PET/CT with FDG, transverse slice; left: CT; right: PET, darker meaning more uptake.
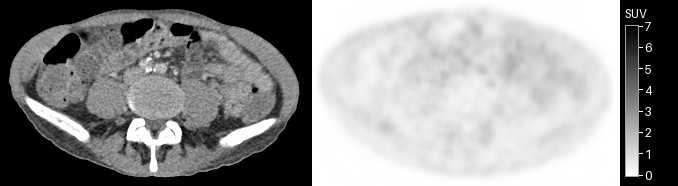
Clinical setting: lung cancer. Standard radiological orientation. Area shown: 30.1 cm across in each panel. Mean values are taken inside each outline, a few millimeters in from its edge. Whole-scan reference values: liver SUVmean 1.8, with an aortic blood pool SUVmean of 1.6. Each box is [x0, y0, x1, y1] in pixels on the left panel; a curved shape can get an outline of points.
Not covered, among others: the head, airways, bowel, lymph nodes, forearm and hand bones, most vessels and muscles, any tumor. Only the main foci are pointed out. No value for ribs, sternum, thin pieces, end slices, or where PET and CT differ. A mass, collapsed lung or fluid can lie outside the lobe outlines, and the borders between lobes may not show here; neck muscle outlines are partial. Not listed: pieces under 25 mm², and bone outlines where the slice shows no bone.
Level of the iliac crests.
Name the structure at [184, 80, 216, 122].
Left psoas, SUVmean 0.8.
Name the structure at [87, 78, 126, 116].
Right psoas, SUVmean 0.8.
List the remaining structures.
Right ilium: outline 25,97 78,123 89,134 87,141 80,141 52,120 31,110; SUVmean 1.1
Right deep back muscles: [93, 137, 146, 173]; SUVmean 0.7
Right common iliac artery: [139, 58, 153, 71]
Left common iliac artery: [154, 63, 167, 73]
Vertebrae (parts of two levels): [127, 118, 144, 139] and [167, 120, 181, 142] and outline 139,128 144,128 154,142 159,141 160,132 167,128 173,134 175,142 172,144 155,143 153,156 156,170 150,168 150,146 143,141 131,139; SUVmean 1.1
Left deep back muscles: [162, 145, 215, 174]; SUVmean 0.6
Left ilium: outline 267,118 275,118 275,122 261,133 253,134 230,147 220,145 220,140 231,132